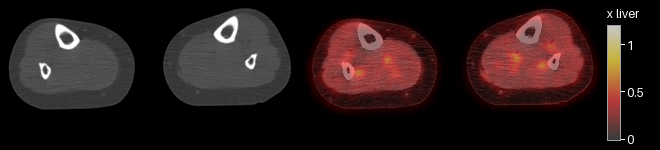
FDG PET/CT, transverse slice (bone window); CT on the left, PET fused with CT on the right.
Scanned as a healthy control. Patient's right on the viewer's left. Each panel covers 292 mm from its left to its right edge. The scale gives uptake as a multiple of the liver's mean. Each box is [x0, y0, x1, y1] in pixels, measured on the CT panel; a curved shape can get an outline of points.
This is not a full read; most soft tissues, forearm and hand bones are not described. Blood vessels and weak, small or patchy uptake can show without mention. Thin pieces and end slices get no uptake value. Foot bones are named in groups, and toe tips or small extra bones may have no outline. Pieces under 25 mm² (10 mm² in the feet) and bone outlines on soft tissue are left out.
Lower legs.
| Structure | Location | Uptake |
|---|---|---|
| left fibula | [244, 53, 257, 69] | - |
| right fibula | [38, 62, 51, 79] | - |
| left tibia | [213, 15, 238, 44] | mean uptake 0.1 times the liver's |
| right tibia | [54, 23, 79, 50] | mean uptake 0.1 times the liver's |